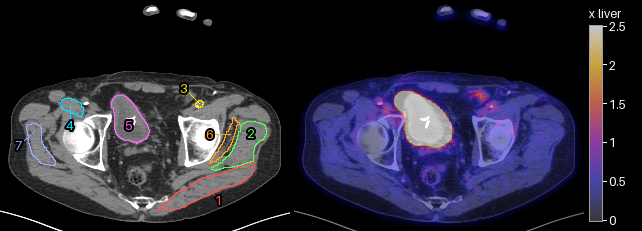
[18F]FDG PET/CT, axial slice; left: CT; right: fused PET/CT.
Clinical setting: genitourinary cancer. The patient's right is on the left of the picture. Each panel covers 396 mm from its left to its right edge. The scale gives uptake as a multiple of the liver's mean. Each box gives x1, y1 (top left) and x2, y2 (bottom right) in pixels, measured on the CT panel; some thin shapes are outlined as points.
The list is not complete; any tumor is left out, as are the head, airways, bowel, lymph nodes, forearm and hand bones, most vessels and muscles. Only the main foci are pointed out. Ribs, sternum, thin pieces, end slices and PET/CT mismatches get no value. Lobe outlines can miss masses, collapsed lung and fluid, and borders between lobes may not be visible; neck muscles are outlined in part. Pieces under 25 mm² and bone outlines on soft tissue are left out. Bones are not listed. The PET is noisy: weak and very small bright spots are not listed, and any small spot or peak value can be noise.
Pelvis.
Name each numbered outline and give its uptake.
1: left gluteus maximus, mean uptake 0.3 times the liver's
2: left gluteus medius, mean uptake 0.5 times the liver's
3: left external iliac or femoral artery
4: right iliopsoas, mean uptake 0.5 times the liver's
5: urinary bladder, peak above 2.5 times the liver's mean, the top of the scale
6: left gluteus minimus, mean uptake 0.3 times the liver's
7: right gluteus medius, mean uptake 0.5 times the liver's
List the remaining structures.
Right femoral artery: x1=81 y1=97 x2=87 y2=104
Left external iliac or femoral vein: x1=183 y1=106 x2=194 y2=115
Right external iliac or femoral vein: x1=88 y1=101 x2=97 y2=110
Right gluteus maximus: outline 31,156 44,166 65,173 80,174 94,180 125,203 126,210 122,212 113,210 81,192 40,178 31,170; mean uptake 0.3 times the liver's
Right gluteus minimus: outline 52,123 54,141 65,153 73,158 74,162 67,162 52,151 47,140 47,132; mean uptake 0.5 times the liver's
Left iliopsoas: x1=194 y1=97 x2=237 y2=118; mean uptake 0.5 times the liver's
Increased uptake in or close to the urinary bladder lies at x1=100 y1=91 x2=157 y2=147; peak above 2.5 times the liver's mean, the top of the scale. The bladder's area of uptake on PET is larger than its outline on the CT.